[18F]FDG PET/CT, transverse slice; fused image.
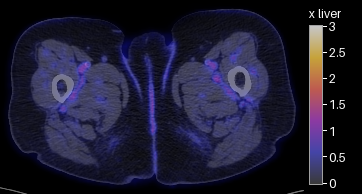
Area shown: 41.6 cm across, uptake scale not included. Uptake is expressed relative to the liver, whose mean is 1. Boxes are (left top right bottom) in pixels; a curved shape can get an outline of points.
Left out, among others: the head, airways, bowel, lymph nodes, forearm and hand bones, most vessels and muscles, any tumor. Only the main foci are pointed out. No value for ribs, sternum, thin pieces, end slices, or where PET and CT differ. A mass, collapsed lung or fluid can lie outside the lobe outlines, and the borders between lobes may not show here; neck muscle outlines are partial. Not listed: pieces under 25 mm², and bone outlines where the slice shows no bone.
Level of the upper thighs, below the pelvic bones.
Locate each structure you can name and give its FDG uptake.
| Structure | Location | Uptake |
|---|---|---|
| left gluteus maximus | (218 110 256 162) | mean uptake 0.2 times the liver's |
| right gluteus maximus | (47 120 87 159) | mean uptake 0.2 times the liver's |
| left femur | (227 66 251 95) | mean uptake 0.2 times the liver's |
| right femur | (52 74 73 102) | mean uptake 0.2 times the liver's |